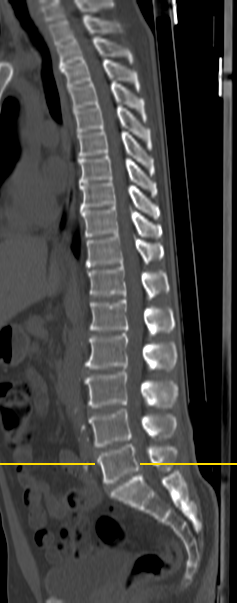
The yellow line on this side view shows where the following axial slice lies.
Level: L5.
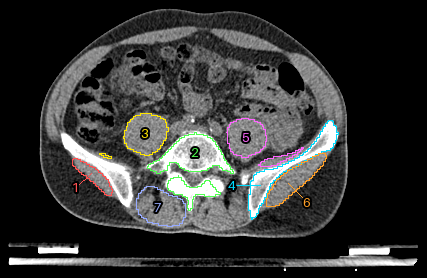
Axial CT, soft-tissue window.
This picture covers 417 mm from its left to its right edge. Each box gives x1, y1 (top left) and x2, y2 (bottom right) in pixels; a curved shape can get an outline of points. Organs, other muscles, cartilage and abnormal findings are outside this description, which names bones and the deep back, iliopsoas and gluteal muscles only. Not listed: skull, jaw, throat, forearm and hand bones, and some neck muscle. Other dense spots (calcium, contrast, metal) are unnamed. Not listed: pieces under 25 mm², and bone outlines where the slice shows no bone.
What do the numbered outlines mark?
1: right gluteus medius
2: L5
3: right iliopsoas muscle
4: left iliac bone
5: left psoas and iliacus
6: left gluteus medius
7: right paraspinal muscles
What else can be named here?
Right iliac bone: outline 61,132 88,154 126,169 132,192 129,208 119,200 110,181 100,170 73,156 64,147
Sacrum: x1=240 y1=174 x2=249 y2=183
Left paraspinal muscles: x1=198 y1=198 x2=243 y2=229